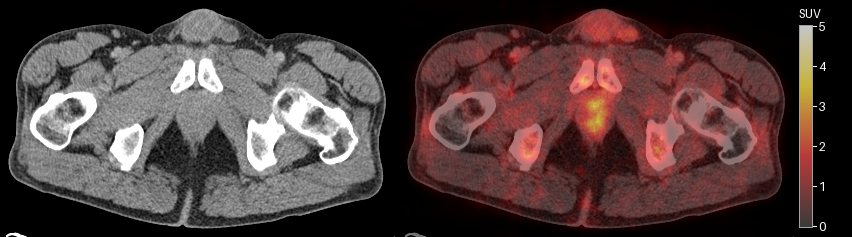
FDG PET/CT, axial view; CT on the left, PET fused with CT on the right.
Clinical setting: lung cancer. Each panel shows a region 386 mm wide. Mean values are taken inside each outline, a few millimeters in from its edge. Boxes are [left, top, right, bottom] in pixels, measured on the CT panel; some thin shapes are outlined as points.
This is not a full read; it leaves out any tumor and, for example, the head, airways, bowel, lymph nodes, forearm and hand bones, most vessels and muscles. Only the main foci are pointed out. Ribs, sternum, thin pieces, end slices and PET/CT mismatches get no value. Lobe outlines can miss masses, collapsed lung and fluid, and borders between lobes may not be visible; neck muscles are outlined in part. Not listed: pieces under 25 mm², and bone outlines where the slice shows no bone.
Pelvis.
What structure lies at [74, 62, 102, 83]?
Right iliopsoas, SUVmean 0.8.
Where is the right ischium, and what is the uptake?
At [110, 124, 143, 170]; SUVmean 1.6.
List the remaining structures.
Left pubic body: [197, 58, 221, 93]; SUVmean 1.8
Left gluteus maximus: [205, 161, 367, 214]; SUVmean 0.6
Right pubic body: [171, 59, 193, 93]; SUVmean 2.1
Left femur: [272, 85, 357, 164]; SUVmean 0.6
Left ischium: [247, 119, 284, 170]; SUVmean 1.5
Right gluteus maximus: [25, 148, 172, 210]; SUVmean 0.5
Left femoral artery: [277, 53, 283, 60]
Left iliopsoas: [288, 62, 327, 97]; SUVmean 0.8
Right femur: [30, 91, 97, 149]; SUVmean 0.5